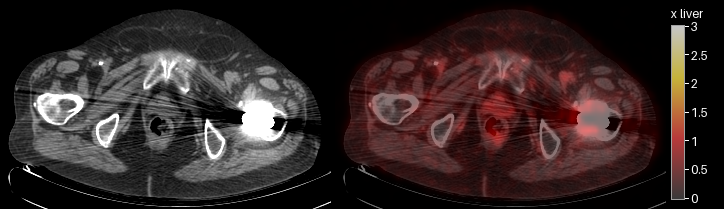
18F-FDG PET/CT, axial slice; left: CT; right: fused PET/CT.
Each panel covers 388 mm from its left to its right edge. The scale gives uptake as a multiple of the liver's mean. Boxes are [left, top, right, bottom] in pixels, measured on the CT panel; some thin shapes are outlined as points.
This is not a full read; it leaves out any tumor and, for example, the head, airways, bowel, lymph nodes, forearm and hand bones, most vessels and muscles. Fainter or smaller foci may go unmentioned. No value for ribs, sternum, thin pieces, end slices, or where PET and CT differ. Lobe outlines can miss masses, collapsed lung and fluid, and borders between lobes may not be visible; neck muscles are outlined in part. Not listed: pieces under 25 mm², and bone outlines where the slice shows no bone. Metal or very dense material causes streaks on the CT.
Pelvic level.
Left femoral vein: [225, 72, 233, 80]. The left gluteus maximus is at [178, 143, 293, 181], mean uptake 0.3 times the liver's. The right gluteus maximus is at [35, 128, 123, 171], mean uptake 0.3 times the liver's. Right iliopsoas: [77, 76, 87, 91]. Left pubic bone, [167, 55, 194, 92], mean uptake 0.4 times the liver's. Left hip bone [204, 121, 224, 158]: mean uptake 0.2 times the liver's. Right pubic bone, [143, 53, 166, 89], mean uptake 0.4 times the liver's. The right ischium is at [96, 114, 118, 146], mean uptake 0.2 times the liver's. Left femur [241, 107, 283, 140]: mean uptake 0.3 times the liver's. The right femur is at [35, 93, 83, 124], mean uptake 0.2 times the liver's.